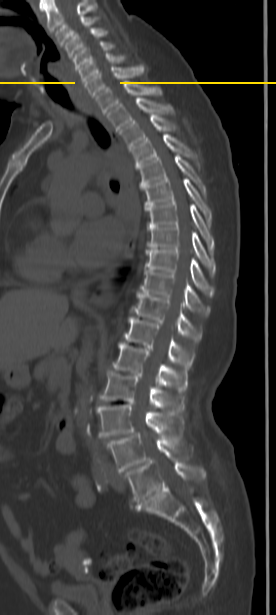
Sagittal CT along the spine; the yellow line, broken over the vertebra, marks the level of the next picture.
The line runs through the body of C7.
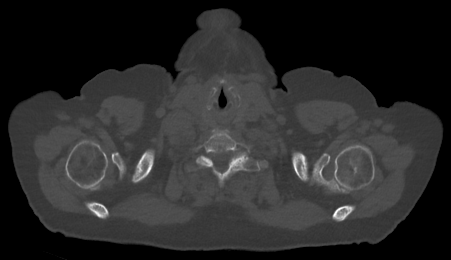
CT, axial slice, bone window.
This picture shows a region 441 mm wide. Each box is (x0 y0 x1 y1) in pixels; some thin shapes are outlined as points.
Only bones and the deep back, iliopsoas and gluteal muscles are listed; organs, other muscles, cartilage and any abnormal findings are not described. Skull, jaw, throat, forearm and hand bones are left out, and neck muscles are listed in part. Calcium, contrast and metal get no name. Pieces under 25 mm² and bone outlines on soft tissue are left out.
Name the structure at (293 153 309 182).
Left clavicle.
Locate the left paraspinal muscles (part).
At (228 174 256 203).
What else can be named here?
Left scapula: outline 325,154 329,156 329,160 322,168 322,176 327,180 333,177 345,191 334,191 324,185 309,183 313,164 and (333 205 354 220)
Right paraspinal muscles (part): (187 171 215 200)
Part of T1: (235 156 259 171) and (219 169 230 181)
C7: (190 133 237 152) and (196 156 212 166) and (228 158 236 168) and (243 145 251 155)
Right humerus: (65 141 108 190)
Right scapula: (85 202 107 217) and (111 153 128 181) and (96 180 107 188)
Left humerus: (334 145 374 191)
Right clavicle: (127 151 153 183)